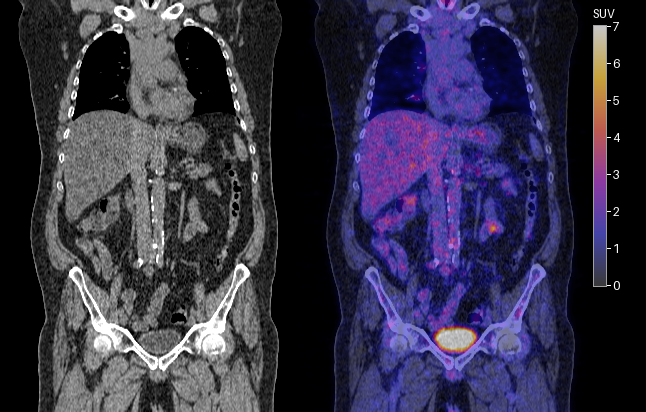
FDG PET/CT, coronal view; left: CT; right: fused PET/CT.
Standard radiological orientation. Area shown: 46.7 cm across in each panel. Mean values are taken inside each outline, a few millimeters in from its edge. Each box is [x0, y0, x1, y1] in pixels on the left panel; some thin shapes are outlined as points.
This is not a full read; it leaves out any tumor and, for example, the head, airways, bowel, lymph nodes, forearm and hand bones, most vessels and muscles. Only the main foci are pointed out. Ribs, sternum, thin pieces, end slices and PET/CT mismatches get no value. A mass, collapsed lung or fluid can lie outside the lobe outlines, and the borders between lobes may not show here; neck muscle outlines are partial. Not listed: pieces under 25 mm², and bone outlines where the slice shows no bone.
The plane lies in the middle of the trunk.
[{"structure": "urinary bladder", "location": "[138, 330, 179, 351]", "uptake": "peak above SUV 7, the top of the scale"}, {"structure": "liver", "location": "[63, 110, 135, 222] and [143, 127, 153, 156]", "uptake": "SUVmean 2.3"}, {"structure": "left lower lobe", "location": "[192, 109, 217, 115] and [230, 110, 234, 113] and [220, 110, 225, 111]"}, {"structure": "right lower lobe", "location": "[113, 107, 128, 111]"}, {"structure": "right middle lobe", "location": "[73, 84, 128, 117]", "uptake": "SUVmean 0.7"}, {"structure": "left upper lobe", "location": "[176, 26, 234, 111]", "uptake": "SUVmean 0.7"}, {"structure": "right upper lobe", "location": "[77, 32, 128, 93]", "uptake": "SUVmean 0.7"}, {"structure": "pancreas", "location": "[187, 163, 212, 177]", "uptake": "SUVmean 1.5"}, {"structure": "spleen", "location": "[232, 133, 248, 160]"}, {"structure": "stomach", "location": "[162, 122, 205, 153]", "uptake": "SUVmean 1.8"}, {"structure": "myocardium", "location": "[173, 92, 193, 119]", "uptake": "SUVmean 1.5"}, {"structure": "left atrium", "location": "[150, 90, 178, 115]", "uptake": "SUVmean 1.6"}, {"structure": "right atrium", "location": "[129, 88, 147, 111]", "uptake": "SUVmean 1.4"}, {"structure": "left ventricle", "location": "[176, 97, 182, 113]"}, {"structure": "aorta", "location": "[139, 39, 168, 87] and [151, 167, 165, 244]", "uptake": "SUVmean 1.7"}, {"structure": "left common iliac artery", "location": "[155, 247, 162, 267]"}, {"structure": "left iliac artery", "location": "[190, 307, 195, 315]"}, {"structure": "right iliac artery", "location": "[132, 258, 142, 267] and [118, 307, 123, 314]"}, {"structure": "left external iliac vein", "location": "[188, 315, 194, 325]"}, {"structure": "left common iliac vein", "location": "[146, 253, 154, 263]"}, {"structure": "right external iliac vein", "location": "[120, 313, 126, 325]"}, {"structure": "right common iliac vein", "location": "[138, 251, 145, 257]"}, {"structure": "inferior vena cava", "location": "[129, 110, 151, 250]", "uptake": "SUVmean 2.0"}, {"structure": "portal and splenic vein", "location": "[185, 161, 193, 168]"}, {"structure": "pulmonary artery", "location": "[154, 60, 175, 80]", "uptake": "SUVmean 1.5"}, {"structure": "left gluteus medius", "location": "[242, 279, 256, 329]", "uptake": "SUVmean 0.9"}, {"structure": "right gluteus medius", "location": "[63, 288, 71, 310]"}, {"structure": "left gluteus minimus", "location": "[230, 290, 243, 332]", "uptake": "SUVmean 0.7"}, {"structure": "right gluteus minimus", "location": "[73, 285, 84, 325]", "uptake": "SUVmean 0.8"}, {"structure": "left iliopsoas", "location": "[194, 270, 232, 319] and [215, 350, 231, 375]", "uptake": "SUVmean 0.8"}, {"structure": "right iliopsoas", "location": "[84, 275, 119, 323] and [84, 352, 100, 370]", "uptake": "SUVmean 0.9"}, {"structure": "left ilium, acetabulum and pubic bone", "location": "outline 239,262 246,266 248,276 238,285 232,296 231,304 225,315 223,329 207,332 199,351 190,353 187,349 182,349 175,359 168,363 165,370 161,370 158,366 159,358 175,348 183,340 183,337 193,324 206,322 214,314 219,303 223,301 225,294 232,286 233,272", "uptake": "SUVmean 1.5"}, {"structure": "right ilium, acetabulum and pubic bone", "location": "outline 73,266 78,266 81,270 85,287 104,319 107,322 125,328 133,340 147,354 156,358 156,368 153,370 149,368 147,363 133,349 128,351 115,349 115,346 110,344 108,337 103,332 94,329 91,315 82,299 80,288 69,276 69,270", "uptake": "SUVmean 1.5"}, {"structure": "left clavicle", "location": "[161, 4, 182, 18]", "uptake": "SUVmean 1.4"}, {"structure": "right clavicle", "location": "[114, 6, 134, 20]", "uptake": "SUVmean 1.3"}, {"structure": "left femur", "location": "[202, 333, 224, 355]", "uptake": "SUVmean 0.6"}, {"structure": "right femur", "location": "[93, 333, 111, 351]", "uptake": "SUVmean 1.0"}, {"structure": "right ribs", "location": "[110, 24, 120, 33] and [95, 32, 100, 38] and [83, 45, 86, 51] and [76, 60, 80, 68] and [74, 77, 78, 85] and [71, 92, 76, 98] and [69, 107, 73, 117] and [65, 129, 68, 138] and [60, 152, 62, 162] and [58, 184, 61, 188]"}, {"structure": "left ribs", "location": "[183, 19, 196, 25] and [205, 28, 211, 35] and [218, 39, 222, 46] and [223, 52, 226, 59] and [226, 67, 229, 76] and [230, 84, 235, 93] and [233, 101, 238, 109] and [240, 120, 243, 130] and [249, 144, 253, 153] and [252, 172, 256, 181]"}]
There is also increased uptake at [194, 225, 198, 231] (peak SUV 5.3 in this picture), outside the named organs.